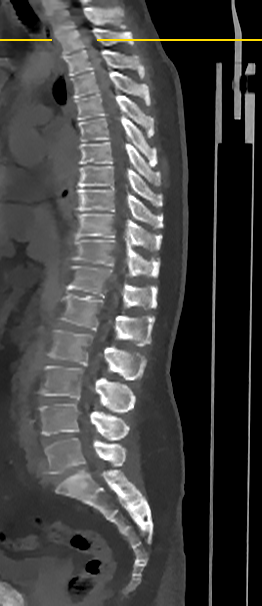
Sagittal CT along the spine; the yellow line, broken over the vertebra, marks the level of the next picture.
The line runs through the body of T2.
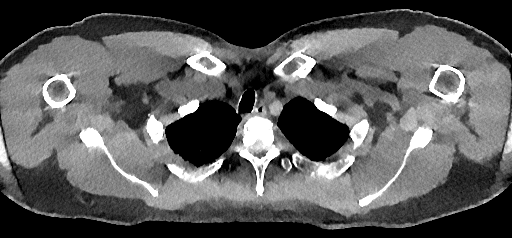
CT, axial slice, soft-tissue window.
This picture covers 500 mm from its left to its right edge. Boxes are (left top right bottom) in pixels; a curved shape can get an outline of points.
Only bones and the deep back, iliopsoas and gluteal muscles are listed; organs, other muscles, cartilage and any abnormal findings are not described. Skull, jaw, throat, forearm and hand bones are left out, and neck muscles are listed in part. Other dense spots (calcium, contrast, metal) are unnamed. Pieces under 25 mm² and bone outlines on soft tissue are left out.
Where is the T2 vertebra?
At (242 119 274 146) and outline 239,151 251,154 256,161 259,159 263,161 267,154 278,151 277,157 270,160 264,168 261,195 258,192 258,176 255,168 246,158 239,155.
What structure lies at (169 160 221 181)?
Right 3rd rib.
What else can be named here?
Left 2nd rib: (351 120 367 147)
Right humerus: (41 73 74 107)
Right clavicle: (189 52 234 75)
Left clavicle: (270 52 314 77)
Left scapula: outline 419,128 429,128 432,133 429,143 423,149 414,150 390,186 362,206 362,199 377,194 396,177 404,163 411,139
Right scapula: outline 87,128 99,133 112,161 120,170 149,185 157,195 153,196 145,187 133,183 118,172 103,150 87,147 80,137 81,131
Left 3rd rib: (294 156 353 176)
Right deep back muscles: (223 162 254 195)
Right 1st rib: (178 100 197 116)
Part of T3: (279 159 291 170) and (269 148 277 153)
Left humerus: (431 64 466 101)
Right 2nd rib: (147 117 162 144)
Left deep back muscles: (266 163 299 196)
Left 1st rib: (315 99 336 116)